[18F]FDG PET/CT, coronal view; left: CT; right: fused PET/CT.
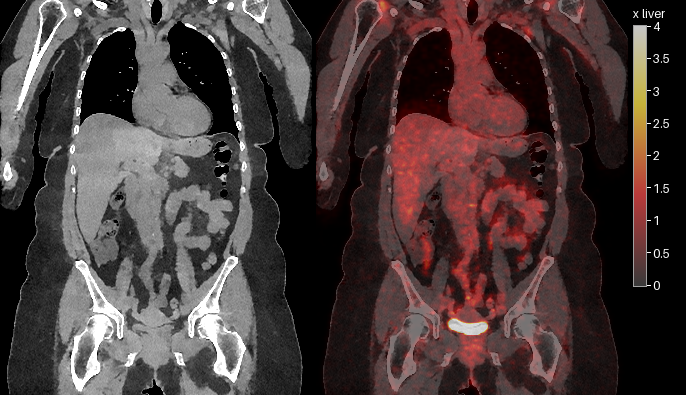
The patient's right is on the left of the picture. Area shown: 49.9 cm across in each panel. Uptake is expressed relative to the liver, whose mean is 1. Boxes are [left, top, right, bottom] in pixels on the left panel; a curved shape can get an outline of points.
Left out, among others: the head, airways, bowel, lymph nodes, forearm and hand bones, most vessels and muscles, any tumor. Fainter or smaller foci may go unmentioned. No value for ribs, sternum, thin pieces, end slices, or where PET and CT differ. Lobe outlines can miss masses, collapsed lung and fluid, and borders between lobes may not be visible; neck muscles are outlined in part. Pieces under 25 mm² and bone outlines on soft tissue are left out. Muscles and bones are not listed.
The plane lies in the middle of the trunk.
The bladder is at [133, 322, 172, 331], peak above the display maximum of 4 x liver. The liver is at [76, 112, 185, 241], here 0.9 times the whole liver's mean. The lower lobe of the left lung is at [208, 101, 237, 136], about 0.1 x liver. Lower lobe of the right lung at [80, 111, 94, 121] and [119, 115, 132, 121]. The middle lobe of the right lung is at [80, 82, 135, 118], about 0.3 x liver. Upper lobe of the left lung [168, 21, 230, 110]: about 0.2 x liver. The upper lobe of the right lung is at [81, 29, 137, 93], about 0.2 x liver. The pancreas is at [174, 156, 187, 176], about 0.4 x liver. The stomach with its contents is at [173, 136, 211, 156], about 0.6 x liver. The left lobe of the thyroid is at [161, 0, 168, 19]. The right lobe of the thyroid is at [141, 0, 151, 18]. Heart muscle, outline 183,94 196,96 209,111 210,123 199,134 181,135 169,129 165,114 170,117 179,129 186,132 196,131 204,126 205,114 201,106 190,99 178,100 175,98 175,96, about 0.7 x liver. Right atrium, [130, 86, 163, 126], about 0.8 x liver. Left ventricle, [164, 99, 204, 131], about 0.8 x liver. Right ventricle: [158, 121, 168, 130]. Aorta [140, 42, 169, 106] and [152, 182, 163, 243]: about 0.9 x liver. Left common iliac artery at [157, 242, 162, 250]. The left iliac artery is at [181, 295, 185, 301]. Right common iliac artery at [141, 244, 156, 266]. Right external iliac artery: [127, 296, 129, 300]. Left external iliac or femoral vein at [180, 302, 189, 314]. Right iliac vein: [122, 300, 128, 311]. IVC, [138, 164, 151, 241], about 0.7 x liver. Portal or splenic vein at [119, 157, 139, 170]. Pulmonary artery, [159, 62, 175, 83], about 0.8 x liver.
There is a focus of increased uptake in or next to an arm or hand (up to 2.2 x liver), at [63, 0, 70, 10].